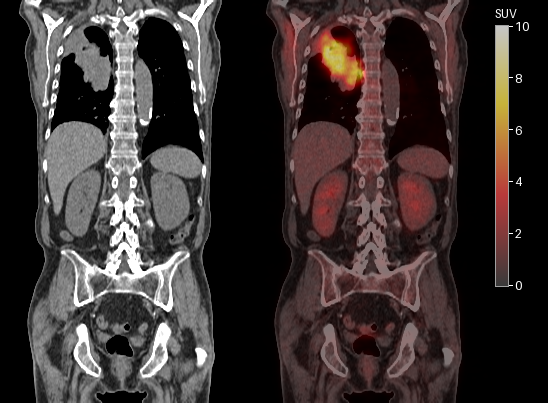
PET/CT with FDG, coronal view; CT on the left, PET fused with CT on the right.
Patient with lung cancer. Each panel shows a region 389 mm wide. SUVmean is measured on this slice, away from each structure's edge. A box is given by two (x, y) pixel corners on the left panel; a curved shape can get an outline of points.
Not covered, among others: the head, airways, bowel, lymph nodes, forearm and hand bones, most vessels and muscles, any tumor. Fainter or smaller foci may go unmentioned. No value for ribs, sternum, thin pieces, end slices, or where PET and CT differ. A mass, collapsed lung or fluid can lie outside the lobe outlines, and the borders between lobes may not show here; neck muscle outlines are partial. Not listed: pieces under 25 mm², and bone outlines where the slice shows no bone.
The plane lies in the back part of the trunk.
| Structure | Location | Uptake |
|---|---|---|
| left kidney | (151, 172)-(188, 230) | mean SUV 1.7, above the liver |
| right kidney | (65, 169)-(100, 235) | mean SUV 1.7, above the liver |
| liver | (46, 122)-(105, 215) | mean SUV 1.0 |
| lower lobe of the left lung | (137, 41)-(202, 158) | mean SUV 0.4, below the liver |
| lower lobe of the right lung | (51, 54)-(112, 132) | mean SUV 0.3, well below the liver |
| upper lobe of the left lung | (139, 19)-(182, 51) | mean SUV 0.2, well below the liver |
| upper lobe of the right lung | (96, 28)-(101, 36) and (69, 49)-(71, 53) and (88, 30)-(92, 31) | - |
| spleen | (150, 146)-(200, 177) | mean SUV 1.1, similar to the liver |
| aorta | (134, 60)-(152, 125) | mean SUV 0.7, below the liver |
| left paraspinal muscles | (123, 0)-(140, 14) | mean SUV 0.5 |
| right paraspinal muscles | (99, 0)-(115, 14) | mean SUV 0.5 |
| left gluteus maximus | (182, 377)-(199, 402) and (198, 315)-(207, 344) | mean SUV 0.5 |
| right gluteus maximus | (42, 356)-(61, 400) and (33, 300)-(49, 346) | mean SUV 0.5 |
| left gluteus medius | (173, 262)-(200, 336) | mean SUV 0.6 |
| right gluteus medius | (48, 257)-(72, 312) | mean SUV 0.5 |
| left iliac bone | (156, 251)-(188, 310) | mean SUV 0.9 |
| left pelvic bone | (139, 322)-(171, 378) | mean SUV 0.7 |
| right iliac bone | (60, 249)-(89, 306) | mean SUV 1.0 |
| right pelvic bone | (74, 324)-(100, 376) | mean SUV 0.6 |
| sacrum | (88, 264)-(160, 303) | mean SUV 0.9 |
| left femur | (196, 347)-(205, 365) | - |
| left scapula | outline (200, 0) (212, 0) (205, 7) (197, 22) (199, 74) (204, 88) (204, 102) (200, 102) (200, 90) (198, 87) (197, 34) (191, 22) (184, 20) (180, 16) (180, 13) (193, 15) (195, 9) (200, 5) | mean SUV 0.7 |
| right scapula | outline (43, 13) (50, 15) (54, 21) (60, 17) (62, 19) (53, 28) (48, 39) (48, 80) (45, 90) (47, 104) (45, 106) (43, 106) (43, 99) (45, 82) (48, 76) (46, 61) (48, 28) (46, 27) and (26, 0)-(41, 6) | mean SUV 1.0 |
| vertebrae (parts of 17 levels) | (117, 0)-(120, 3) and (116, 7)-(124, 16) and (123, 9)-(141, 25) and (101, 15)-(119, 25) and (114, 26)-(134, 46) and (116, 47)-(133, 59) and (116, 60)-(132, 74) and (115, 75)-(132, 87) and (111, 88)-(133, 102) and (109, 103)-(135, 117) and (109, 118)-(136, 134) and (111, 135)-(136, 153) and (109, 156)-(138, 173) and (111, 176)-(117, 186) and (130, 176)-(136, 186) and (125, 191)-(142, 220) and outline (114, 193) (116, 193) (120, 205) (122, 206) (118, 222) (115, 220) (114, 206) (104, 205) (102, 203) (103, 201) (108, 201) and (109, 214)-(114, 224) and (133, 214)-(138, 226) and (146, 219)-(152, 226) and (114, 221)-(134, 245) and outline (135, 234) (138, 238) (138, 246) (134, 249) (134, 260) (130, 260) (124, 248) (117, 255) (116, 260) (111, 260) (113, 251) (121, 242) (124, 242) (129, 247) (134, 245) and (109, 236)-(113, 246) and (104, 251)-(120, 269) and outline (137, 253) (139, 255) (140, 261) (146, 262) (150, 259) (152, 263) (150, 265) (148, 263) (139, 263) (131, 269) (128, 261) (134, 262) (137, 258) | mean SUV 1.3 |
| right ribs | (92, 15)-(100, 21) and (63, 26)-(70, 36) and (109, 30)-(112, 36) and (57, 47)-(61, 55) and (55, 64)-(59, 74) and (52, 81)-(56, 89) and (51, 94)-(55, 104) and (48, 109)-(52, 119) and (45, 129)-(48, 138) and (43, 159)-(45, 171) and (45, 195)-(47, 201) | - |
| left ribs | (142, 9)-(164, 16) and (174, 24)-(181, 31) and (134, 26)-(137, 35) and (183, 41)-(187, 50) and (187, 60)-(192, 70) and (191, 81)-(195, 91) and (194, 103)-(197, 115) and (200, 129)-(204, 141) and (203, 165)-(205, 177) and (198, 199)-(202, 205) | - |
An area of increased uptake lies in the chest, right of the midline, next to the lower lobe of the right lung, covering (69, 30)-(117, 89); SUV up to 8.4 here.